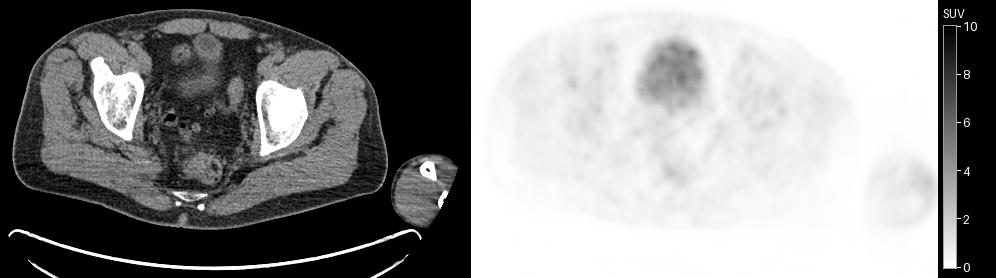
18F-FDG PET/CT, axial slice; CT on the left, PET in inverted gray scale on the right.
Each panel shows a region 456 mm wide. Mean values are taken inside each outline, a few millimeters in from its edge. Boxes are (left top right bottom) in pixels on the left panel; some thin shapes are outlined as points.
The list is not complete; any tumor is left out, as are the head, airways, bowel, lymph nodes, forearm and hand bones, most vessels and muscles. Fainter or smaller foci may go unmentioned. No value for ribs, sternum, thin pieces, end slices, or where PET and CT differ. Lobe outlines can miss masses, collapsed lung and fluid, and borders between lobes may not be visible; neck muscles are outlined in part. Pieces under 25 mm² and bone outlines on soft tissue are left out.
Pelvic level.
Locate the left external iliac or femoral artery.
At (272 51 283 61).
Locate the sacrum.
At (174 191 207 201).
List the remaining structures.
Right iliopsoas: (80 35 137 73); SUVmean about 0.7
Right external iliac or femoral artery: (127 42 140 53)
Left gluteus medius: (308 97 360 154); SUVmean about 0.7
Left iliopsoas: (271 52 331 84); SUVmean about 0.7
Urinary bladder: (175 37 222 97); peak SUV 5.4 in this picture
Left gluteus minimus: outline 331,86 339,89 336,105 313,138 297,145 306,123; SUVmean about 0.7
Left ilium and acetabulum: (257 80 307 154); SUVmean about 1.0
Left external iliac or femoral vein: (258 57 273 73)
Right ilium and acetabulum: (91 57 143 139); SUVmean about 1.2
Right gluteus medius: (41 66 82 139); SUVmean about 0.8
Left gluteus maximus: (212 146 354 213); SUVmean about 0.6
Right gluteus minimus: outline 69,63 76,63 79,68 83,90 90,97 102,128 87,121 67,84; SUVmean about 0.7
Right external iliac or femoral vein: (137 51 151 73)
Right gluteus maximus: outline 47,126 64,139 117,155 131,163 165,197 165,204 152,207 99,182 52,167 44,158; SUVmean about 0.5